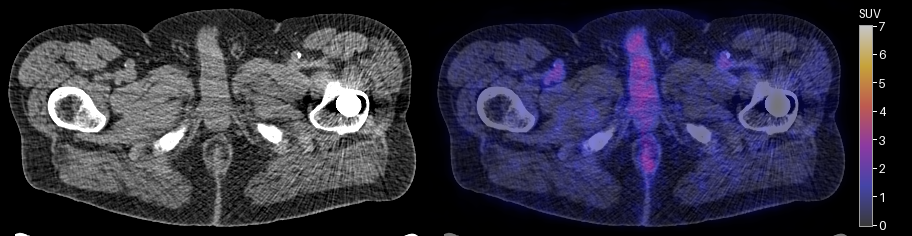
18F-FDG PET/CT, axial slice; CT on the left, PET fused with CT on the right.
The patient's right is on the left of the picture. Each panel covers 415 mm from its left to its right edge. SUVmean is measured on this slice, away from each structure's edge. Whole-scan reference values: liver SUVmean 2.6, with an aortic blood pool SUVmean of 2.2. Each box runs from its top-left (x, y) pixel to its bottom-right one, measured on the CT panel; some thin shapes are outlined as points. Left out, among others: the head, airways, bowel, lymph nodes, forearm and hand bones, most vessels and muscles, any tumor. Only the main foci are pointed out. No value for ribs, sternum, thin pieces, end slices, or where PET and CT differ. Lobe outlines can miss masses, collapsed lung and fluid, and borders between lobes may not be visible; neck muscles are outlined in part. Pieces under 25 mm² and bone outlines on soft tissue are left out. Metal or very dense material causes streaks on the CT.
Pelvis.
Left gluteus maximus (248, 144) to (382, 203): mean SUV 0.7. Right gluteus maximus, (56, 147) to (187, 204), mean SUV 0.6. Left iliopsoas muscle: (316, 75) to (322, 80). Right iliopsoas muscle: (91, 85) to (105, 103). Left ischiopubic ramus and ischium: (257, 124) to (282, 144). Right ischiopubic ramus and ischium at (156, 125) to (185, 151). Left femur, (310, 79) to (368, 134), mean SUV 0.6. Right femur (47, 86) to (104, 132): mean SUV 0.6.